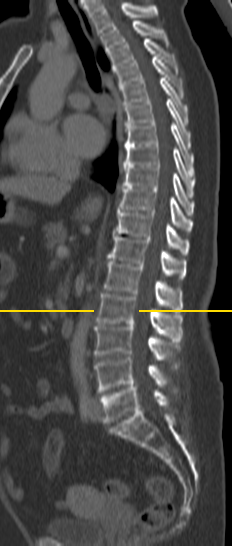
Sagittal CT along the spine; the yellow line, broken over the vertebra, marks the level of the next picture.
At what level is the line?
The slice is at L2.
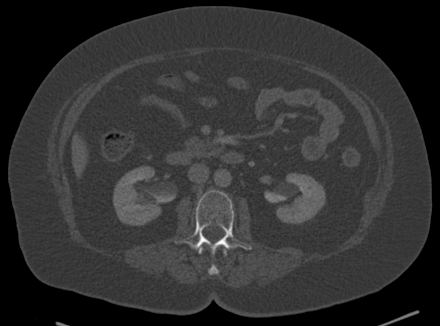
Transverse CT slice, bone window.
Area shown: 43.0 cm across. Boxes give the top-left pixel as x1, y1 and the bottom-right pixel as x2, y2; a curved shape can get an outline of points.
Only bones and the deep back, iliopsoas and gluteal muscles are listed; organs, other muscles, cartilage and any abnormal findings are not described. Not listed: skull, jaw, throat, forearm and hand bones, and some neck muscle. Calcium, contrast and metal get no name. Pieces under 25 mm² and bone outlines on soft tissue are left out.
| Structure | Location |
|---|---|
| part of L1 | x1=210 y1=265 x2=217 y2=273 |
| L2 vertebra | outline 210,190 222,191 231,199 232,237 251,249 220,244 212,252 206,243 192,247 175,241 189,238 195,232 198,201 |
| left deep back muscles | x1=221 y1=250 x2=292 y2=286 |
| right deep back muscles | x1=132 y1=247 x2=206 y2=281 |
| left psoas | x1=238 y1=199 x2=249 y2=237 |
| right psoas | x1=177 y1=199 x2=189 y2=232 |